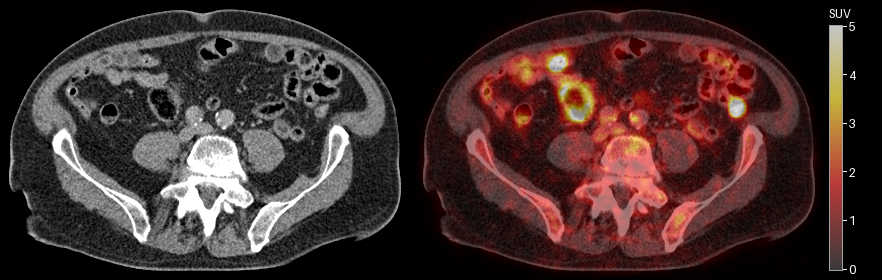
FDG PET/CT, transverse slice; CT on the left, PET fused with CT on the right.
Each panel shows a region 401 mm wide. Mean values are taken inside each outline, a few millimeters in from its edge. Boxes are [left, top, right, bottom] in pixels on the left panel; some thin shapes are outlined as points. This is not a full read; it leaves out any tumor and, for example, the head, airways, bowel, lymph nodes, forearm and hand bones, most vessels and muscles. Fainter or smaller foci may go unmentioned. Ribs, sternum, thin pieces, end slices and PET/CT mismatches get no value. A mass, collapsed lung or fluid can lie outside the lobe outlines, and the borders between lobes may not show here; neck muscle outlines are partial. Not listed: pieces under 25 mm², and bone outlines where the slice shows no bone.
Pelvis.
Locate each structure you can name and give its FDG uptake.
[{"structure": "left common iliac artery", "location": "[215, 109, 234, 128]", "uptake": "SUVmean about 2.1"}, {"structure": "right common iliac artery", "location": "[186, 106, 203, 127]", "uptake": "SUVmean about 2.1"}, {"structure": "left common iliac vein", "location": "[197, 123, 214, 134]"}, {"structure": "right common iliac vein", "location": "[178, 128, 194, 143]"}, {"structure": "left deep back muscles", "location": "[212, 218, 245, 254]", "uptake": "SUVmean about 0.9"}, {"structure": "right deep back muscles", "location": "[152, 209, 200, 251]", "uptake": "SUVmean about 0.8"}, {"structure": "left gluteus medius", "location": "outline 346,152 351,157 351,176 339,199 286,233 275,233 280,218 322,186", "uptake": "SUVmean about 0.6"}, {"structure": "right gluteus medius", "location": "outline 56,158 96,191 114,201 128,217 128,227 121,227 105,214 73,199 56,176 53,163", "uptake": "SUVmean about 0.6"}, {"structure": "left psoas", "location": "[243, 131, 282, 170]", "uptake": "SUVmean about 0.9"}, {"structure": "left iliacus", "location": "outline 324,140 325,162 316,177 291,196 283,199 272,197 300,175 317,173", "uptake": "SUVmean about 0.8"}, {"structure": "right psoas", "location": "[135, 132, 179, 170]", "uptake": "SUVmean about 0.9"}, {"structure": "right iliacus", "location": "[87, 166, 125, 190]"}, {"structure": "left ilium", "location": "outline 334,124 339,124 348,135 336,167 316,187 283,211 269,229 265,244 252,251 247,232 261,209 272,201 291,200 323,173 329,154 329,132", "uptake": "SUVmean about 1.8"}, {"structure": "right ilium", "location": "outline 63,128 69,132 75,156 86,169 113,191 136,200 142,206 149,225 145,242 140,242 133,234 132,221 120,204 53,150 53,137", "uptake": "SUVmean about 1.6"}, {"structure": "sacrum", "location": "[213, 177, 245, 190] and [225, 191, 252, 207]"}, {"structure": "vertebra", "location": "[187, 137, 245, 179] and outline 201,177 212,177 209,178 212,182 193,184 203,209 208,212 214,209 212,211 216,214 209,234 204,231 199,208 187,207 185,203 180,213 180,200 161,194 170,184 and [224, 205, 231, 211]", "uptake": "SUVmean about 1.8"}]
There is also increased uptake at [155, 99, 176, 120], [315, 99, 330, 116], [135, 56, 151, 71] and [145, 84, 155, 96] (highest among them: peak over SUV 5, where the scale ends), outside the named organs.